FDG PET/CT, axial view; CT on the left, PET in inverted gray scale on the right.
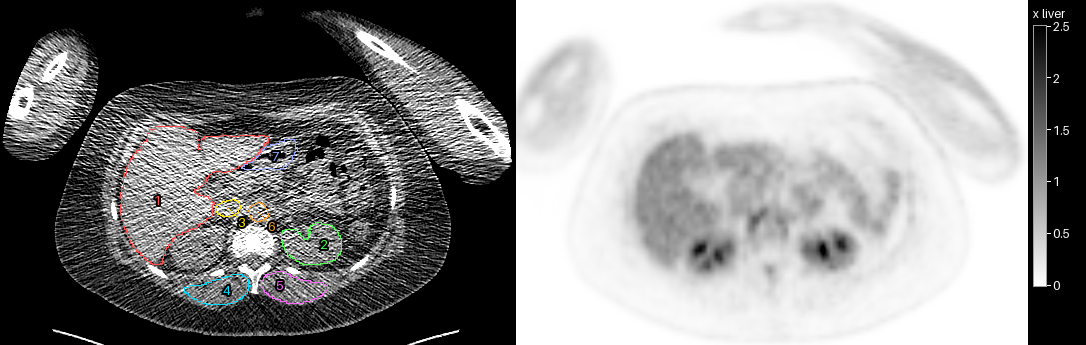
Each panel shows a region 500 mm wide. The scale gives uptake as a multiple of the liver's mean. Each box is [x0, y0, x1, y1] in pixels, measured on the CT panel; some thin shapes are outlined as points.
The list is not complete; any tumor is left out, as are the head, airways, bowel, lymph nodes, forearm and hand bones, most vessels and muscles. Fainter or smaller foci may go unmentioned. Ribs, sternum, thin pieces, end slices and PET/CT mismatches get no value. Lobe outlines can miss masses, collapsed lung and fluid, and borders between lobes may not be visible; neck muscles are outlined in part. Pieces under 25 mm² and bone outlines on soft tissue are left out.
The slice passes through the abdomen.
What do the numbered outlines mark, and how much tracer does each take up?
1: liver, here 0.9 times the whole liver's mean
2: left kidney, mean uptake 1.4 times the liver's
3: inferior vena cava, mean uptake 0.9 times the liver's
4: right deep back muscles, mean uptake 0.2 times the liver's
5: left deep back muscles, mean uptake 0.2 times the liver's
6: aorta, mean uptake 0.9 times the liver's
7: stomach, mean uptake 0.5 times the liver's
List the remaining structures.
Left adrenal gland: [278, 210, 286, 215]
Right kidney: [172, 225, 225, 269]; mean uptake 1.4 times the liver's
Pancreas: [230, 169, 283, 192]; mean uptake 0.7 times the liver's
Vertebrae (parts of two levels): [232, 225, 273, 255] and [240, 267, 268, 293]; mean uptake 0.7 times the liver's
Right ribs: [112, 202, 116, 218] and [147, 264, 165, 276] and [211, 270, 223, 275]
Left ribs: [391, 187, 396, 206] and [352, 256, 368, 269] and [287, 268, 299, 273]
On PET there is increased uptake at [303, 243, 311, 257] and [322, 241, 328, 247], in or next to the left kidney (brightest of these: peak above 2.5 times the liver's mean, the top of the scale). Increased uptake in or close to the right kidney lies at [178, 245, 188, 253] and [199, 252, 204, 258]; highest among them: peak uptake 2.4 times the liver's mean.